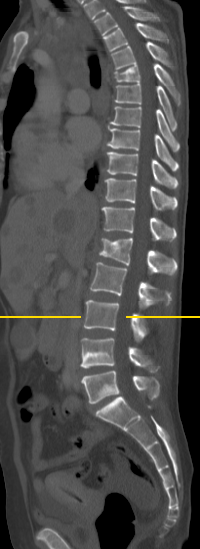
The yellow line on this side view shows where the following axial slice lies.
Level: L3.
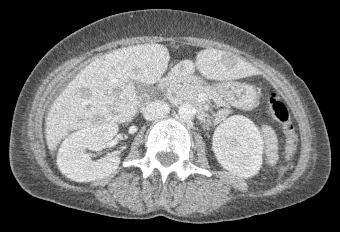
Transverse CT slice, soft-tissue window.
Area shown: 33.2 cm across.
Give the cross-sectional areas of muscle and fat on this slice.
Visceral fat: 49 cm²
Skeletal muscle: 89 cm², mean density 19 HU
Subcutaneous fat: 135 cm², mean density -86 HU